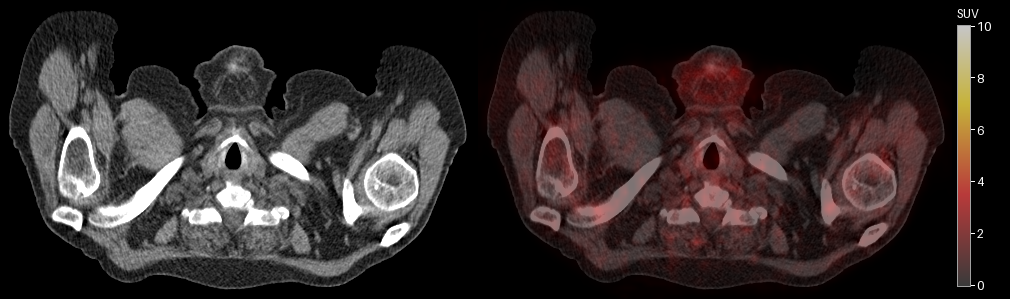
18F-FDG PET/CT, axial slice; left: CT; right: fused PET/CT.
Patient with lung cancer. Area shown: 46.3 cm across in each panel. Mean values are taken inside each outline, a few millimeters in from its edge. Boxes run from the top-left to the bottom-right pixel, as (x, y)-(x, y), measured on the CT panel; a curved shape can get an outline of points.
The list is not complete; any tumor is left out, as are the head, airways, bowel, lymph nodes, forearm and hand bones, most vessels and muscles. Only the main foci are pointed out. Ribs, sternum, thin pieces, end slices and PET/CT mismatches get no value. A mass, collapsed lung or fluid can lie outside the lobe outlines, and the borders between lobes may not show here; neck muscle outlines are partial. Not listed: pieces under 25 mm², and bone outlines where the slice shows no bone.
Level of the lower cervical spine.
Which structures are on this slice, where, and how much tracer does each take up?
Anatomy and uptake:
Left thyroid lobe: (247, 162)-(256, 175)
Right thyroid lobe: (208, 159)-(218, 174)
Left deep back muscles (part): (242, 227)-(278, 255); SUVmean 0.7
Right deep back muscles (part): (188, 225)-(224, 252); SUVmean 1.1
Left clavicle: (269, 152)-(309, 180); SUVmean 0.9
Right clavicle: outline (179, 158) (183, 159) (180, 166) (136, 215) (113, 225) (98, 225) (92, 221) (97, 208) (127, 200); SUVmean 1.1
Left humerus: (364, 153)-(417, 211); SUVmean 1.0
Right humerus: (58, 126)-(99, 202); SUVmean 1.1
Left scapula: (343, 182)-(379, 224) and (382, 223)-(409, 245); SUVmean 1.2
Right scapula: (53, 201)-(84, 229); SUVmean 0.9
Vertebrae (parts of two levels): (216, 184)-(249, 206) and (245, 200)-(278, 224) and (190, 208)-(220, 224); SUVmean 1.3
Right rib: (182, 210)-(190, 215)
Left rib: (273, 207)-(288, 218)